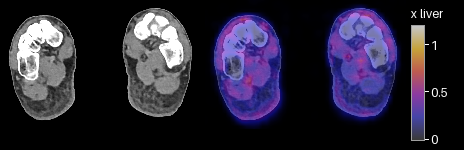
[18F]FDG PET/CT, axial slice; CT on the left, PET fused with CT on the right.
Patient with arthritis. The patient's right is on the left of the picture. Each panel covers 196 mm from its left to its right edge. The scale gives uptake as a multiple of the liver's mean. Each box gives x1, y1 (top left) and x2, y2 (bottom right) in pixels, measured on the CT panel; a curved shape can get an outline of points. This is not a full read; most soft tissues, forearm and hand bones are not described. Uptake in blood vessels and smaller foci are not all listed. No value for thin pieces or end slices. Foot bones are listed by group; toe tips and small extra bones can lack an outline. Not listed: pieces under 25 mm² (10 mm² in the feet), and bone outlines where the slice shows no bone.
Ankle or foot level.
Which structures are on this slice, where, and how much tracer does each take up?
Anatomy and uptake:
- Left tarsal bones: x1=134 y1=13 x2=182 y2=69; about 0.2 x liver
- Right tarsal bones: x1=16 y1=20 x2=62 y2=78; about 0.2 x liver